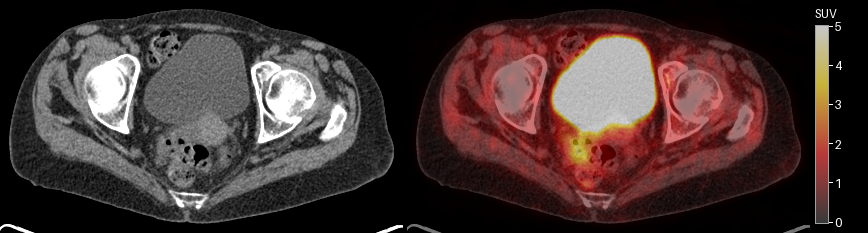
18F-FDG PET/CT, axial view; left: CT; right: fused PET/CT.
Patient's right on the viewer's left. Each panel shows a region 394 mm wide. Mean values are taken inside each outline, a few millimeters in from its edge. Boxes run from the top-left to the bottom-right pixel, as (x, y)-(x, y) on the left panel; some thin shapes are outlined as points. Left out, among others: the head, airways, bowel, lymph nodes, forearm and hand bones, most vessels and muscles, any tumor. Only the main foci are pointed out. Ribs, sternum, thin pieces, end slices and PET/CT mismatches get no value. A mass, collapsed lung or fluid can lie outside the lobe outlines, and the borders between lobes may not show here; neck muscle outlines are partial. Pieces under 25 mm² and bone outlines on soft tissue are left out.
The slice passes through the pelvis.
| Structure | Location | Uptake |
|---|---|---|
| urinary bladder | (144, 35)-(248, 120) | peak above SUV 5, the top of the scale |
| left femoral artery | (271, 44)-(279, 52) | - |
| right external iliac or femoral artery | (122, 35)-(130, 43) | - |
| left femoral vein | (262, 50)-(271, 59) | - |
| right external iliac or femoral vein | (129, 43)-(139, 54) | - |
| left gluteus maximus | outline (342, 140) (347, 141) (344, 149) (321, 165) (279, 177) (238, 196) (219, 197) (220, 190) (229, 181) (277, 156) | SUVmean 0.8 |
| right gluteus maximus | outline (43, 120) (67, 127) (108, 147) (151, 173) (164, 190) (164, 197) (157, 199) (101, 166) (55, 151) (40, 134) | SUVmean 0.9 |
| right gluteus medius | (34, 69)-(64, 122) | SUVmean 1.1 |
| right gluteus minimus | outline (63, 70) (74, 94) (87, 106) (87, 115) (75, 111) (60, 92) (58, 80) | SUVmean 1.1 |
| left iliopsoas | (285, 50)-(313, 68) | SUVmean 1.0 |
| right iliopsoas | (83, 33)-(122, 55) | SUVmean 1.2 |
| left hip bone around the acetabulum | (250, 60)-(300, 144) | SUVmean 1.4 |
| right ilium and acetabulum | (89, 54)-(139, 133) | SUVmean 1.0 |
| sacrum | (173, 192)-(206, 205) | - |
| left femur | (265, 69)-(318, 118) and (321, 104)-(346, 139) | SUVmean 0.8 |
| right femur | (83, 63)-(125, 105) | SUVmean 0.6 |